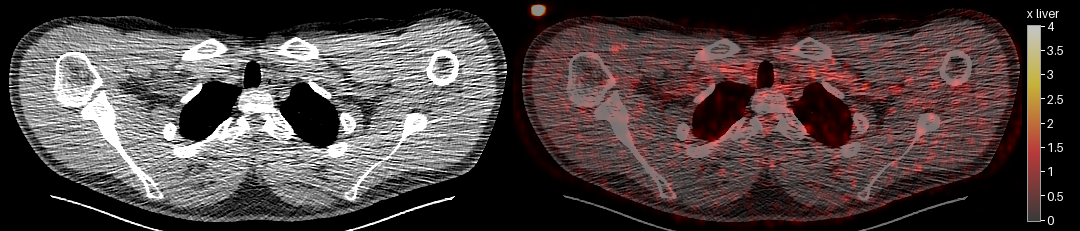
[18F]FDG PET/CT, axial slice; left: CT; right: fused PET/CT.
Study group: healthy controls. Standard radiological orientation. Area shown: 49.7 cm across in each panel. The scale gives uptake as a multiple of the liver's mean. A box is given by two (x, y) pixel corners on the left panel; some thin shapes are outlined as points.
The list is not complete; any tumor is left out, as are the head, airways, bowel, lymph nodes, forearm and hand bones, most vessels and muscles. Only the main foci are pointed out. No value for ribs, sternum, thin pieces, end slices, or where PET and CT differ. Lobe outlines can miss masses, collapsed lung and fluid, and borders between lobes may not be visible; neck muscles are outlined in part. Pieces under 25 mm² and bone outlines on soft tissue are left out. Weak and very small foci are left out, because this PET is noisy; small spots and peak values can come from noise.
Level of the thoracic inlet.
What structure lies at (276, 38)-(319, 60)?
Left clavicle, about 0.3 x liver.
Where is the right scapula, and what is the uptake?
Outline (98, 91) (105, 93) (116, 110) (117, 130) (123, 148) (155, 182) (160, 197) (147, 194) (128, 164) (102, 137) (95, 122) (81, 115) (81, 108); about 0.2 x liver.
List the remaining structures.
Right humerus: (54, 51)-(102, 107); about 0.3 x liver
Left paraspinal muscles: (260, 138)-(293, 171); about 0.3 x liver
Left scapula: outline (411, 112) (425, 115) (425, 127) (406, 137) (360, 182) (355, 197) (348, 198) (346, 193) (360, 177) (397, 145) (404, 120); about 0.4 x liver
Right paraspinal muscles: (215, 137)-(251, 173); about 0.3 x liver
Upper lobe of the right lung: (180, 82)-(238, 139); about 0.2 x liver
Right ribs: (181, 84)-(200, 102) and outline (229, 119) (232, 121) (220, 138) (209, 142) (188, 157) (180, 157) (175, 153) (174, 149) (205, 140) (221, 123) and (163, 124)-(174, 139)
Vertebrae (parts of two levels): (238, 91)-(273, 113) and (263, 115)-(288, 142) and (223, 117)-(248, 142); about 0.5 x liver
Right clavicle: (182, 40)-(226, 60); about 0.3 x liver
Upper lobe of the left lung: (281, 85)-(338, 145); about 0.3 x liver
Left humerus: (427, 49)-(458, 85); about 0.3 x liver
Left ribs: (309, 81)-(330, 97) and (273, 109)-(294, 136) and (342, 114)-(354, 133) and (326, 143)-(345, 156)
There is a focus of increased uptake beside the right arm, where the CT shows air (peak above the display maximum of 4 x liver), at (18, 4)-(32, 15). Uptake in or beside an arm can be tracer in a vein, in tubing or on the skin.